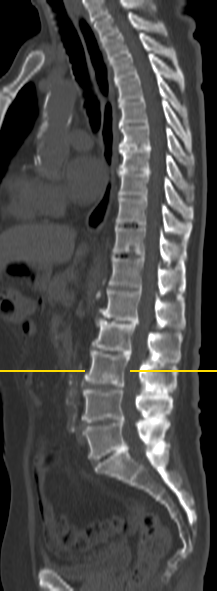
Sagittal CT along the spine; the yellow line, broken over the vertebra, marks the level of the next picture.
Level: L3.
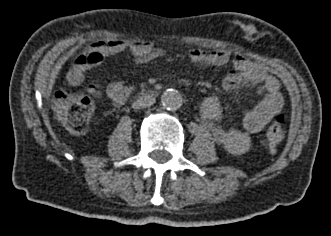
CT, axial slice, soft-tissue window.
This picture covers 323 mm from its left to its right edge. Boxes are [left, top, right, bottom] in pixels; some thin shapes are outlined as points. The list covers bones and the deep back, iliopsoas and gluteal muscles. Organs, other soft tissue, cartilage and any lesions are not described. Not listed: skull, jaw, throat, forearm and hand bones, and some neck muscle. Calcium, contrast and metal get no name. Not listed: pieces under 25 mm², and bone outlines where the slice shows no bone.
[{"structure": "L3 vertebra", "location": "outline 152,114 166,114 179,122 181,155 203,172 201,175 188,167 164,170 158,191 162,201 158,204 151,200 156,191 154,168 141,163 116,164 141,151 140,127"}, {"structure": "left deep back muscles", "location": "[165, 174, 230, 209]"}, {"structure": "right deep back muscles", "location": "[90, 168, 152, 204]"}, {"structure": "left psoas", "location": "[190, 123, 215, 162]"}, {"structure": "right psoas", "location": "[110, 117, 132, 158]"}]